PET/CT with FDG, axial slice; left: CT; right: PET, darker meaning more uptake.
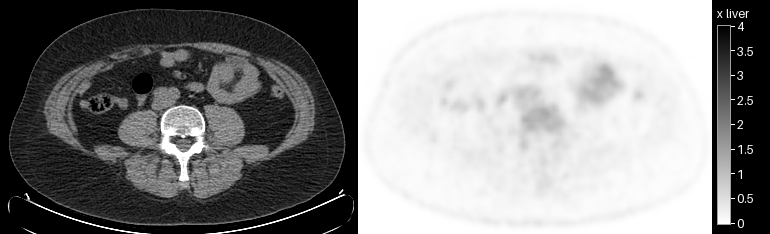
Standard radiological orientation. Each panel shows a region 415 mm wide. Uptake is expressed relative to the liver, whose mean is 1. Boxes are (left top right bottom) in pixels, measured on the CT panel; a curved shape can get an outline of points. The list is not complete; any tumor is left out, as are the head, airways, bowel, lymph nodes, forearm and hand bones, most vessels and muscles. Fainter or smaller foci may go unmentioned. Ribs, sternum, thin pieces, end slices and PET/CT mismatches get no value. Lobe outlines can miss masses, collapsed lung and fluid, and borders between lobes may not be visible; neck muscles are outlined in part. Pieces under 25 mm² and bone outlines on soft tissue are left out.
Abdominal level.
Structures:
- Left common iliac artery: (171 89 179 99)
- Right common iliac artery: (155 87 170 98)
- Right common iliac vein: (154 100 161 107)
- Left deep back muscles: (190 155 241 196); mean uptake 0.2 times the liver's
- Right deep back muscles: (127 156 178 195); mean uptake 0.2 times the liver's
- Left psoas: (206 106 242 144); mean uptake 0.3 times the liver's
- Right psoas: (120 111 156 145); mean uptake 0.3 times the liver's
- Vertebra: (161 106 204 180); mean uptake 1.0 times the liver's